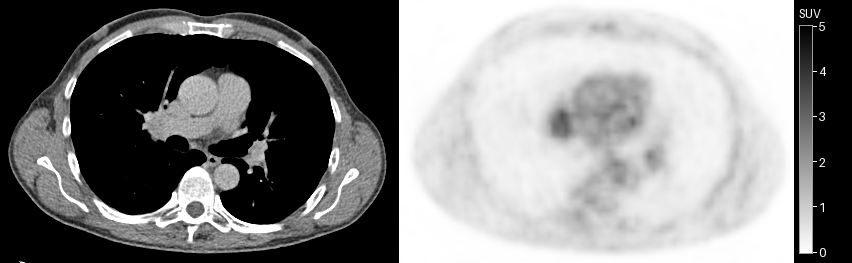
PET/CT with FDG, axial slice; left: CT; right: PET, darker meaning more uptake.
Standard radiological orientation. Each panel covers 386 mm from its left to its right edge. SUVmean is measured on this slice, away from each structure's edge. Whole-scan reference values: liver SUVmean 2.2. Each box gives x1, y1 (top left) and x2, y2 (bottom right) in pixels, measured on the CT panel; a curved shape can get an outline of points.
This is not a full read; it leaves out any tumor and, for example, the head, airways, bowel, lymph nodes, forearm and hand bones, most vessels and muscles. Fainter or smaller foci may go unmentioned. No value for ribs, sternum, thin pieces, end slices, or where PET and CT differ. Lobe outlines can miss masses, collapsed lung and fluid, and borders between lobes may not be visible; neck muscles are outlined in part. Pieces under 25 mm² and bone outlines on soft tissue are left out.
The slice passes through the chest.
[{"structure": "lower lobe of the left lung", "location": "x1=221 y1=150 x2=330 y2=223", "uptake": "mean SUV 0.4, well below the liver"}, {"structure": "lower lobe of the right lung", "location": "x1=80 y1=145 x2=205 y2=213", "uptake": "mean SUV 0.4, well below the liver"}, {"structure": "upper lobe of the left lung", "location": "x1=214 y1=37 x2=333 y2=155", "uptake": "mean SUV 0.4, well below the liver"}, {"structure": "upper lobe of the right lung", "location": "x1=71 y1=34 x2=224 y2=162", "uptake": "mean SUV 0.3, well below the liver"}, {"structure": "aorta", "location": "x1=178 y1=74 x2=216 y2=113 and x1=214 y1=163 x2=239 y2=190", "uptake": "mean SUV 1.8, below the liver"}, {"structure": "pulmonary artery", "location": "x1=163 y1=73 x2=250 y2=136 and x1=252 y1=143 x2=267 y2=162", "uptake": "mean SUV 1.8, below the liver"}, {"structure": "left paraspinal muscles", "location": "x1=197 y1=227 x2=236 y2=244", "uptake": "mean SUV 0.7"}, {"structure": "right paraspinal muscles", "location": "x1=151 y1=224 x2=185 y2=241", "uptake": "mean SUV 0.9"}, {"structure": "left scapula", "location": "x1=315 y1=168 x2=357 y2=217"}, {"structure": "right scapula", "location": "x1=38 y1=157 x2=85 y2=209"}, {"structure": "sternum", "location": "x1=187 y1=22 x2=224 y2=35"}, {"structure": "vertebrae (parts of two levels)", "location": "x1=157 y1=168 x2=228 y2=230 and x1=189 y1=227 x2=196 y2=239", "uptake": "mean SUV 1.4"}, {"structure": "right ribs", "location": "x1=98 y1=31 x2=131 y2=52 and x1=64 y1=79 x2=76 y2=98 and x1=63 y1=117 x2=70 y2=135 and x1=69 y1=154 x2=80 y2=183 and x1=160 y1=193 x2=176 y2=211 and outline 95,200 117,213 128,216 153,213 151,216 156,218 149,219 145,223 118,221 104,215"}, {"structure": "left ribs", "location": "x1=278 y1=42 x2=311 y2=64 and x1=331 y1=99 x2=339 y2=121 and x1=329 y1=150 x2=337 y2=173 and x1=303 y1=187 x2=324 y2=213 and outline 217,196 224,209 236,219 252,225 279,225 279,229 246,232 231,227 214,208"}]